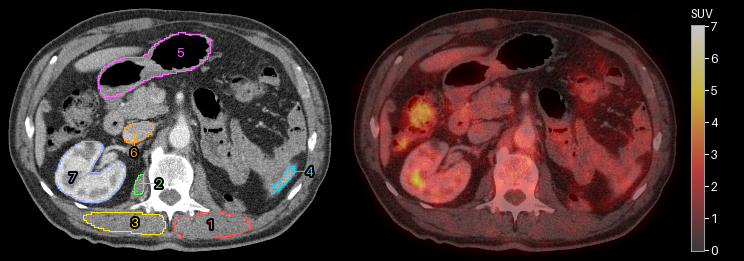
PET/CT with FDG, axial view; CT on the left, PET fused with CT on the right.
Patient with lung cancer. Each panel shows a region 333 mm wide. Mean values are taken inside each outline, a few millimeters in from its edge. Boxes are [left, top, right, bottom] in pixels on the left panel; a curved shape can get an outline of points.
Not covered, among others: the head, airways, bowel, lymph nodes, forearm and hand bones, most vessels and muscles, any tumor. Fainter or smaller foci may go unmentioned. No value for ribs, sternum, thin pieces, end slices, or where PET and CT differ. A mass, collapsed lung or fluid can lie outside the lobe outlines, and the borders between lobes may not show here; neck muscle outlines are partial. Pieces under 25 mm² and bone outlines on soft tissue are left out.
The slice passes through the abdomen.
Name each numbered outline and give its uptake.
1: left deep back muscles, SUVmean about 0.8
2: right psoas
3: right deep back muscles, SUVmean about 0.8
4: spleen
5: stomach, SUVmean about 0.6
6: inferior vena cava, SUVmean about 1.5
7: right kidney, SUVmean about 2.5
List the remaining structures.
Liver: [75, 47, 139, 71] and [35, 111, 45, 163]; SUVmean about 1.8
Pancreas: [120, 84, 163, 119]; SUVmean about 1.6
Aorta: [169, 124, 190, 148]; SUVmean about 2.1
Left psoas: [195, 164, 208, 197]
Vertebra: [134, 147, 208, 219]; SUVmean about 2.3
Right ribs: [26, 118, 33, 136] and [40, 181, 51, 194] and [75, 203, 85, 207]
Left ribs: [309, 132, 316, 148] and [289, 184, 300, 197]
Increased uptake in or close to the right kidney lies at [67, 172, 76, 185]; peak SUV 5.2 in this picture.
There is also increased uptake at [74, 104, 84, 113] (peak SUV 4.3 in this picture).